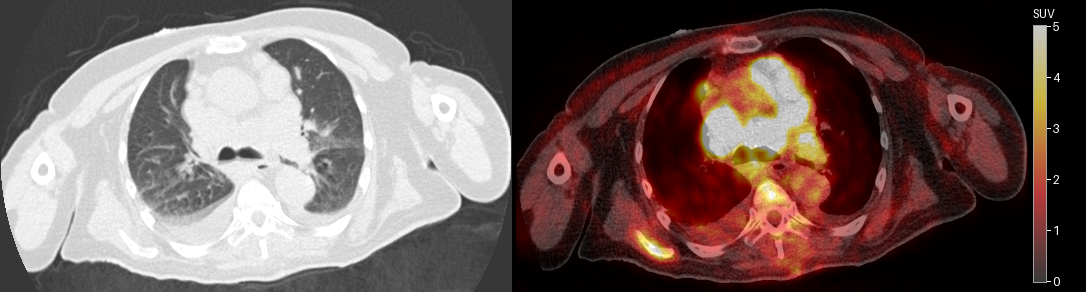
PET/CT with FDG, axial slice (lung window); CT on the left, PET fused with CT on the right.
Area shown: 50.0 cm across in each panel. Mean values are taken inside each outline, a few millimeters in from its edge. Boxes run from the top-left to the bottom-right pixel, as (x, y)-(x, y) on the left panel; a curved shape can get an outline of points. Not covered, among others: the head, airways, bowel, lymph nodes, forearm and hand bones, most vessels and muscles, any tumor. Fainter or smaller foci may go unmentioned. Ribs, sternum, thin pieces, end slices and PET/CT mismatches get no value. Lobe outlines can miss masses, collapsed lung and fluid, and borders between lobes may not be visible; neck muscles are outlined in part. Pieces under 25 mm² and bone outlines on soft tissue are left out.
Chest.
The left lower lobe is at (300, 148)-(364, 211) and (281, 159)-(294, 164), SUVmean about 0.8. Right lower lobe (141, 180)-(233, 224): SUVmean about 1.3. The left upper lobe is at (263, 39)-(364, 153), SUVmean about 0.5. The right upper lobe is at (127, 59)-(228, 204), SUVmean about 0.7 away from the focus. The aorta is at (209, 69)-(257, 112) and (274, 165)-(313, 205), SUVmean about 2.4. The pulmonary artery is at (263, 111)-(305, 159), overlapped by the focus. The left deep back muscles are at (268, 234)-(305, 255), SUVmean about 2.1. Right deep back muscles (220, 236)-(259, 259): SUVmean about 1.4. Left humerus, (431, 94)-(455, 121), SUVmean about 0.9. Right humerus, (31, 153)-(53, 184), SUVmean about 1.1. Right scapula, (121, 231)-(157, 256), overlapped by the focus. The sternum is at (210, 36)-(246, 52). Vertebrae (parts of two levels), (238, 182)-(274, 204) and outline (260, 208) (271, 208) (274, 219) (290, 226) (293, 230) (291, 238) (276, 230) (263, 233) (251, 230) (234, 246) (231, 244) (229, 237) (243, 224) (246, 211) (250, 211) (248, 216) (255, 226) (260, 228) (264, 224) (266, 213) and (260, 239)-(267, 258), SUVmean about 2.2 outside the focus. Right ribs at (131, 77)-(148, 112) and (120, 143)-(125, 162) and (126, 180)-(134, 198) and (224, 210)-(241, 235) and (141, 213)-(154, 229) and (172, 243)-(208, 256). Left ribs at (306, 40)-(336, 64) and (357, 96)-(365, 112) and (365, 133)-(371, 149) and (360, 168)-(368, 192) and (274, 203)-(293, 224) and (315, 216)-(348, 235).
An area of increased uptake lies in the chest, near the midline, next to the aorta and the right upper lobe, covering (185, 58)-(293, 177); peak over SUV 5, where the scale ends. A focus of increased uptake lies in the pulmonary artery, at (282, 131)-(299, 147); peak over SUV 5, where the scale ends. A focus of increased uptake lies in the spine, at (245, 180)-(259, 199); peak over SUV 5, where the scale ends. A focus of increased uptake lies at the edge of the right scapula, at (130, 241)-(147, 257); peak over SUV 5, where the scale ends. Focal uptake at the edge of the right upper lobe, at (182, 83)-(192, 98): peak SUV 4.5 in this picture.